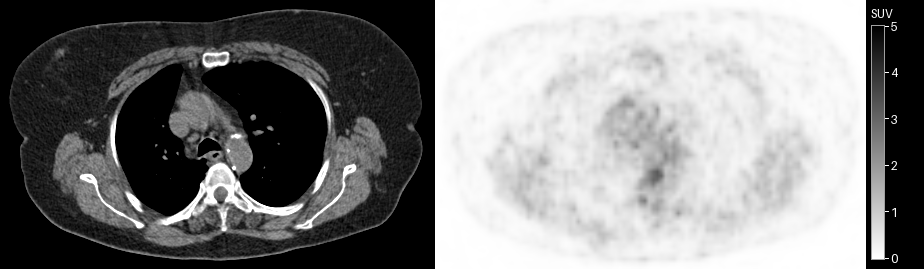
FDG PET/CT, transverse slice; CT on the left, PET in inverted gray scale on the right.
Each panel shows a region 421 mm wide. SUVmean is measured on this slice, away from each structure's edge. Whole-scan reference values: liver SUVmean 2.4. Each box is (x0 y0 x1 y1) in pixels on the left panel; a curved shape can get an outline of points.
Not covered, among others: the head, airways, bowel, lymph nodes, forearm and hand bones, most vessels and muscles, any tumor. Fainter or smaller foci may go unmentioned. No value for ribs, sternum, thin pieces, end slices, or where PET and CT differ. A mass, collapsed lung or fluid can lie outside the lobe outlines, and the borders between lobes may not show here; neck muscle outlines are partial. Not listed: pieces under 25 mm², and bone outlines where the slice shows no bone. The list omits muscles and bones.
The slice passes through the chest.
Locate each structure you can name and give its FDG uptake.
[{"structure": "left lower lobe", "location": "(241 154 318 205)", "uptake": "SUVmean 0.5, well below the liver"}, {"structure": "left upper lobe", "location": "(202 62 326 167)", "uptake": "SUVmean 0.4, well below the liver"}, {"structure": "right upper lobe", "location": "(116 65 206 213)", "uptake": "SUVmean 0.5, well below the liver"}, {"structure": "aorta", "location": "(181 92 215 128) and (226 138 252 173)", "uptake": "SUVmean 1.5, below the liver"}]